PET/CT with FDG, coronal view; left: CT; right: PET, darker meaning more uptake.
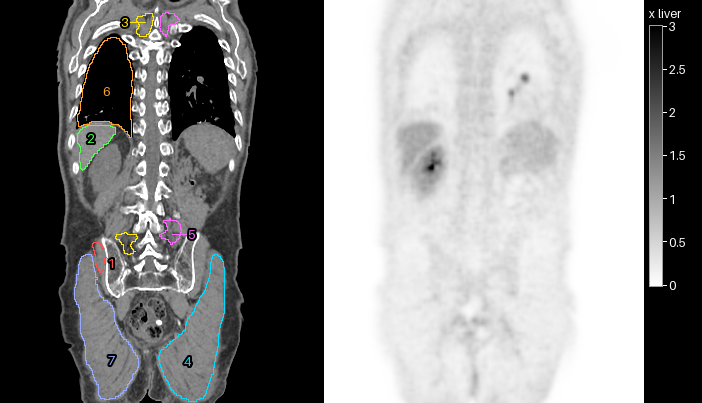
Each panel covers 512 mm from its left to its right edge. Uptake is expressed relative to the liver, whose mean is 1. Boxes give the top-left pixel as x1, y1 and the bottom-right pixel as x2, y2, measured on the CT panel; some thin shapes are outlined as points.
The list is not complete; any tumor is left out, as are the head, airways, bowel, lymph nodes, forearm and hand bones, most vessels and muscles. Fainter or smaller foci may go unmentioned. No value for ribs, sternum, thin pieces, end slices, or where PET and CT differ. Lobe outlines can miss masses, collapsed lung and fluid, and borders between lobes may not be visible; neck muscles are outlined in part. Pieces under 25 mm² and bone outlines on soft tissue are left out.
The plane lies in the back part of the trunk.
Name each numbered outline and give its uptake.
1: right gluteus medius, mean uptake 0.2 times the liver's
2: liver, here 1.0 times the whole liver's mean
3: right deep back muscles, mean uptake 0.5 times the liver's
4: left gluteus maximus, mean uptake 0.3 times the liver's
5: left deep back muscles, mean uptake 0.4 times the liver's
6: right lower lobe, mean uptake 0.2 times the liver's
7: right gluteus maximus, mean uptake 0.2 times the liver's
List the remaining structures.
Right kidney: x1=89 y1=145 x2=120 y2=191; mean uptake 1.4 times the liver's
Left lower lobe: x1=168 y1=28 x2=233 y2=140; mean uptake 0.3 times the liver's
Spleen: x1=181 y1=126 x2=232 y2=172; mean uptake 0.8 times the liver's
Left gluteus medius: x1=196 y1=237 x2=210 y2=280; mean uptake 0.2 times the liver's
Left ilium: x1=175 y1=233 x2=199 y2=292; mean uptake 0.4 times the liver's
Right ilium: x1=101 y1=237 x2=123 y2=296; mean uptake 0.4 times the liver's
Sacrum: x1=121 y1=268 x2=179 y2=294 and x1=154 y1=259 x2=167 y2=270 and x1=133 y1=261 x2=144 y2=270; mean uptake 0.4 times the liver's
Left scapula: outline 214,0 227,0 227,2 225,3 222,7 222,14 224,16 224,17 226,19 227,19 228,21 232,23 233,25 233,27 234,28 234,30 237,34 237,36 238,37 238,44 237,45 237,49 236,50 236,53 239,57 239,59 241,60 241,61 245,64 245,75 244,77 241,77 241,76 239,74 237,74 237,73 235,71 235,69 237,65 237,59 235,56 234,51 236,47 237,40 235,36 234,31 232,28 232,26 230,24 229,24 228,22 226,22 224,20 223,20 223,18 222,17 222,12 221,11 221,7 219,5 217,1 216,0; mean uptake 0.5 times the liver's
Right scapula: outline 94,0 108,0 106,0 105,2 102,3 99,7 99,8 97,10 97,12 96,12 94,15 91,15 90,17 89,17 85,22 85,24 82,28 81,33 79,37 79,40 80,41 80,46 81,47 79,50 79,53 77,57 77,61 78,62 78,68 76,70 76,71 69,71 69,63 71,61 71,59 72,57 74,56 75,54 76,54 78,52 79,50 79,48 80,47 80,41 79,40 79,34 80,33 80,28 83,24 83,23 86,20 86,18 87,18 88,16 91,14 91,13 94,12 97,8 97,4; mean uptake 0.4 times the liver's
Vertebrae (parts of 15 levels): x1=155 y1=4 x2=157 y2=12 and x1=154 y1=18 x2=158 y2=25 and x1=169 y1=25 x2=176 y2=34 and x1=149 y1=29 x2=161 y2=39 and x1=133 y1=38 x2=168 y2=53 and x1=141 y1=51 x2=148 y2=62 and x1=157 y1=51 x2=162 y2=63 and x1=141 y1=70 x2=145 y2=81 and x1=157 y1=72 x2=160 y2=83 and x1=139 y1=89 x2=145 y2=99 and x1=156 y1=89 x2=161 y2=99 and x1=139 y1=103 x2=145 y2=115 and x1=154 y1=103 x2=162 y2=116 and x1=139 y1=120 x2=145 y2=135 and x1=158 y1=120 x2=165 y2=134 and x1=139 y1=142 x2=145 y2=154 and x1=160 y1=144 x2=168 y2=154 and x1=137 y1=163 x2=145 y2=175 and x1=160 y1=163 x2=168 y2=175 and x1=130 y1=180 x2=146 y2=197 and x1=156 y1=182 x2=168 y2=198 and x1=125 y1=202 x2=158 y2=232 and x1=157 y1=204 x2=164 y2=214 and x1=172 y1=211 x2=179 y2=217 and x1=133 y1=224 x2=137 y2=232 and x1=159 y1=224 x2=162 y2=232 and x1=137 y1=230 x2=157 y2=248 and outline 147,245 150,245 152,250 157,254 167,257 159,258 156,255 149,253 144,255 139,260 133,260 133,258 137,258 143,253; mean uptake 0.4 times the liver's
Right ribs: outline 111,22 123,22 126,24 103,31 92,39 96,29 100,26 108,25 and x1=123 y1=35 x2=133 y2=44 and x1=83 y1=47 x2=94 y2=59 and x1=130 y1=51 x2=139 y2=59 and x1=78 y1=66 x2=85 y2=77 and x1=135 y1=70 x2=139 y2=77 and x1=75 y1=85 x2=80 y2=97 and x1=134 y1=88 x2=138 y2=94 and x1=133 y1=104 x2=138 y2=110 and x1=69 y1=107 x2=77 y2=119 and x1=133 y1=125 x2=137 y2=132 and x1=68 y1=135 x2=73 y2=148 and x1=133 y1=149 x2=136 y2=154 and x1=73 y1=163 x2=78 y2=173
Left ribs: outline 198,13 202,13 203,15 214,19 220,26 220,30 215,25 210,24 207,21 202,21 198,18 195,18 194,16 and x1=178 y1=23 x2=190 y2=31 and x1=220 y1=40 x2=229 y2=52 and x1=170 y1=41 x2=179 y2=46 and x1=165 y1=53 x2=170 y2=61 and x1=225 y1=59 x2=233 y2=68 and x1=163 y1=72 x2=167 y2=78 and x1=228 y1=73 x2=235 y2=85 and x1=163 y1=88 x2=167 y2=97 and x1=230 y1=91 x2=236 y2=103 and x1=163 y1=103 x2=168 y2=113 and x1=235 y1=111 x2=242 y2=125 and x1=166 y1=122 x2=170 y2=131 and x1=236 y1=136 x2=240 y2=150 and x1=229 y1=160 x2=233 y2=170
On PET there is increased uptake at x1=103 y1=160 x2=113 y2=170, in or next to the right kidney (peak above 3 times the liver's mean, the top of the scale).
There is a focus of increased uptake in the left lung field, in or next to the left lower lobe (peak uptake 1.7 times the liver's mean), at x1=199 y1=76 x2=203 y2=80.